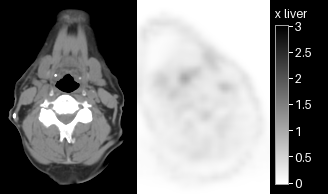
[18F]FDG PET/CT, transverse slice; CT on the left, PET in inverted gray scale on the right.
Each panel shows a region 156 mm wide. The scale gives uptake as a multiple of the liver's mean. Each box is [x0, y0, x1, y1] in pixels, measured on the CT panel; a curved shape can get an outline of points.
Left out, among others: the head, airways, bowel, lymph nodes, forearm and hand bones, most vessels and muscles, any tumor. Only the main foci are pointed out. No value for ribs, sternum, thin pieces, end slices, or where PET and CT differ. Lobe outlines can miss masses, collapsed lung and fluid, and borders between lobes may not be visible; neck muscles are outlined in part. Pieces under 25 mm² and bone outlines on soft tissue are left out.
Middle of the neck.
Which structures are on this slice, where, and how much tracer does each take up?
Cervical vertebrae (parts of two levels) [41, 95, 90, 112] and outline 85,108 90,112 91,119 88,122 75,123 71,131 72,142 65,137 60,139 56,124 46,126 39,118 41,110 44,109 50,111 60,123 67,125: about 0.3 x liver.